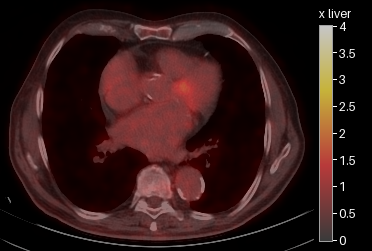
PET/CT with FDG, transverse slice; fused image.
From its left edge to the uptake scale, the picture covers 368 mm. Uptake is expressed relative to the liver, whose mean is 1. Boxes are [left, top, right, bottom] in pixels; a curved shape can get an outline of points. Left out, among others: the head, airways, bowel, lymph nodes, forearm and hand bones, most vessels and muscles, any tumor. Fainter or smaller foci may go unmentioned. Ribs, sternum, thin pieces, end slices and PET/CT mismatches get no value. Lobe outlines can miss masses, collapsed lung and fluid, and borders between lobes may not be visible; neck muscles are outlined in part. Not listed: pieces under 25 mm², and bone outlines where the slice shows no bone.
Chest.
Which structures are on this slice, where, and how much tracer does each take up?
[{"structure": "left lower lobe", "location": "[186, 114, 263, 212]", "uptake": "mean uptake 0.3 times the liver's"}, {"structure": "right lower lobe", "location": "[45, 135, 146, 210]", "uptake": "mean uptake 0.2 times the liver's"}, {"structure": "right middle lobe", "location": "[43, 35, 115, 144]", "uptake": "mean uptake 0.2 times the liver's"}, {"structure": "left upper lobe", "location": "[198, 35, 263, 128]", "uptake": "mean uptake 0.2 times the liver's"}, {"structure": "myocardium", "location": "[171, 62, 221, 117]", "uptake": "mean uptake 0.8 times the liver's"}, {"structure": "left atrium", "location": "[115, 103, 187, 154]", "uptake": "mean uptake 0.8 times the liver's"}, {"structure": "right atrium", "location": "[99, 56, 138, 111]", "uptake": "mean uptake 0.8 times the liver's"}, {"structure": "left ventricle", "location": "[166, 77, 207, 112]"}, {"structure": "right ventricle", "location": "[146, 48, 196, 79]", "uptake": "mean uptake 0.6 times the liver's"}, {"structure": "aorta", "location": "[176, 167, 203, 199] and [142, 78, 160, 98]", "uptake": "mean uptake 0.7 times the liver's"}, {"structure": "left deep back muscles", "location": "[158, 216, 199, 230]", "uptake": "mean uptake 0.5 times the liver's"}, {"structure": "right deep back muscles", "location": "[113, 214, 149, 228]", "uptake": "mean uptake 0.4 times the liver's"}, {"structure": "left scapula", "location": "[271, 144, 290, 172]"}, {"structure": "right scapula", "location": "[28, 155, 36, 168]"}, {"structure": "sternum", "location": "[136, 25, 171, 39]"}, {"structure": "vertebrae (parts of two levels)", "location": "[138, 170, 170, 197] and [135, 204, 181, 219] and [151, 222, 155, 229]"}, {"structure": "right ribs", "location": "[46, 42, 61, 67] and [37, 90, 42, 117] and [39, 138, 47, 169] and [134, 194, 137, 203] and [77, 209, 108, 218]"}, {"structure": "left ribs", "location": "[226, 30, 249, 49] and [261, 72, 270, 105] and [264, 124, 270, 153] and outline 258,176 258,184 249,200 241,209 230,215 239,206 241,200 and [190, 212, 211, 219]"}]